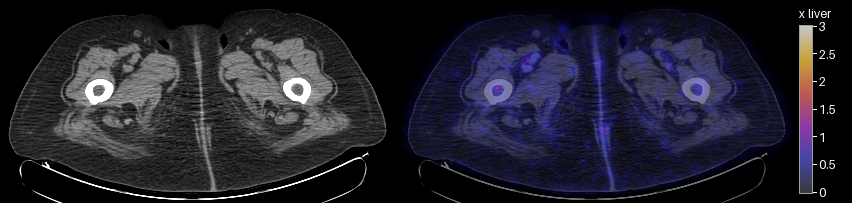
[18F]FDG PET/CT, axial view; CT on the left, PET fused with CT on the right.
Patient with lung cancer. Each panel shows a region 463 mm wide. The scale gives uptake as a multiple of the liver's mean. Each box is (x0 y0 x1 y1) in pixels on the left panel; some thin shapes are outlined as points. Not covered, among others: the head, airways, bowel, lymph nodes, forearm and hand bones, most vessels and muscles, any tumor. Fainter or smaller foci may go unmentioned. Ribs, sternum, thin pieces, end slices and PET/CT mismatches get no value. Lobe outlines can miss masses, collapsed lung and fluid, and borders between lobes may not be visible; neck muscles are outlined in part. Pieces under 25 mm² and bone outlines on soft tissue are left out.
Level of the upper thighs, below the pelvic bones.
Structures:
Left gluteus maximus: (295 114 338 141); mean uptake 0.2 times the liver's
Right gluteus maximus: outline 77,116 91,121 110,139 140,148 143,153 129,158 120,157 70,137 64,127; mean uptake 0.2 times the liver's
Left femur: (283 77 310 103); mean uptake 0.4 times the liver's
Right femur: (85 79 112 104); mean uptake 0.5 times the liver's